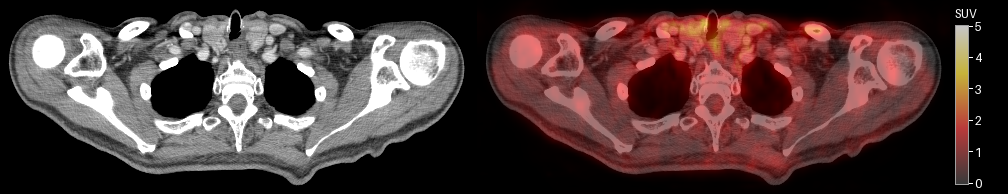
18F-FDG PET/CT, axial view; left: CT; right: fused PET/CT.
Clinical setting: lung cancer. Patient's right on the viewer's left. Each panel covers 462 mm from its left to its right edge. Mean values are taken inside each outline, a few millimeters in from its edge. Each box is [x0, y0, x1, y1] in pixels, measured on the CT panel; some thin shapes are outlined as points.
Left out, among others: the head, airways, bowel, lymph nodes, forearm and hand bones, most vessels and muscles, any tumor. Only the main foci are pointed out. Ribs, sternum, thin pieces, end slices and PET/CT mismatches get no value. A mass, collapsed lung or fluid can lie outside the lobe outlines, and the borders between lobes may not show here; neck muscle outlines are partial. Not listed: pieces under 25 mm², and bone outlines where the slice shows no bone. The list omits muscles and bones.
Level of the thoracic inlet.
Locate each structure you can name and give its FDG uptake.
| Structure | Location | Uptake |
|---|---|---|
| left upper lobe | [265, 58, 314, 114] | SUVmean 0.6 |
| right upper lobe | [151, 55, 213, 117] | SUVmean 0.6 |
| left thyroid lobe | [246, 25, 266, 50] | SUVmean 1.7 |
| right thyroid lobe | [208, 26, 226, 51] and [204, 26, 212, 32] | - |